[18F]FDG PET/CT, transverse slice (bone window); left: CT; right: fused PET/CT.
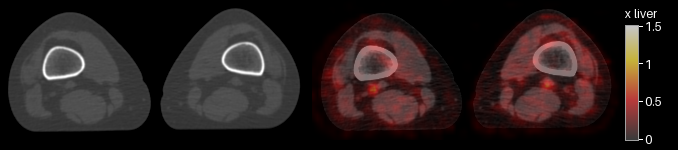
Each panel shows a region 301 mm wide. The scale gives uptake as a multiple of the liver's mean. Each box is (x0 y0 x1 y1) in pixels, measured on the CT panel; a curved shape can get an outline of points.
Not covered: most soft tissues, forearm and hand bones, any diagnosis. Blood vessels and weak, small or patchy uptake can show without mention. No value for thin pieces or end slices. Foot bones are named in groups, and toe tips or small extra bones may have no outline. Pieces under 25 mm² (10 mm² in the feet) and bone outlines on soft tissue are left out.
Thigh level.
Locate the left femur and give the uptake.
At (221 41 264 76); mean uptake 0.1 times the liver's.
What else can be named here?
Right femur: (42 46 85 80); mean uptake 0.1 times the liver's